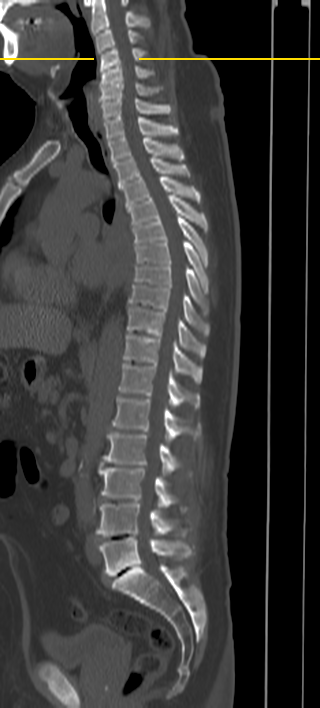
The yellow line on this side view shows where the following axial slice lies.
The line crosses the C4 vertebral body.
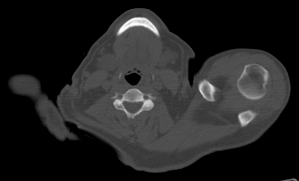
Axial CT, bone window.
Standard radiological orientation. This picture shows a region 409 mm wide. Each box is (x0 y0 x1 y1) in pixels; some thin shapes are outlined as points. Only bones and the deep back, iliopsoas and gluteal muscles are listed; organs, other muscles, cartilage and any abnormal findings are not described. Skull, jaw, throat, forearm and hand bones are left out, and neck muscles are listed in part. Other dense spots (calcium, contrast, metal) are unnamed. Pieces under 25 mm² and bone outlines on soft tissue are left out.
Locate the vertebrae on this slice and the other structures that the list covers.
| Structure | Location |
|---|---|
| C4 vertebra | (114 88 155 118) and (111 93 118 97) |
| left clavicle | (198 79 218 100) |
| left humerus | (236 63 268 101) |
| left scapula | (238 110 256 126) |